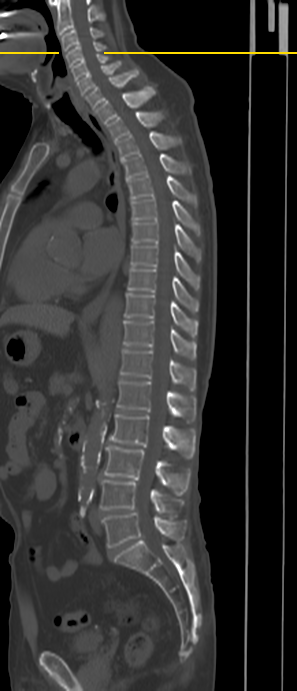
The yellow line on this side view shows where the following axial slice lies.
Level: C4.
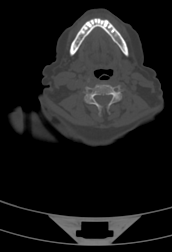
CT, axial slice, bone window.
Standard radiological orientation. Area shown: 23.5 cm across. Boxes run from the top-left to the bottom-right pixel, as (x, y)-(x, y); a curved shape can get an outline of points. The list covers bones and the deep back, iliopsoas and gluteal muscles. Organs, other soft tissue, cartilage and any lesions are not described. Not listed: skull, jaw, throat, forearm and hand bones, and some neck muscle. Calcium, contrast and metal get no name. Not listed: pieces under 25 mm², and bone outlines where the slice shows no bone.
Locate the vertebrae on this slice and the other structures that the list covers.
C4: outline (97, 84) (120, 86) (123, 90) (120, 92) (121, 99) (111, 103) (108, 109) (113, 95) (111, 93) (94, 94) (92, 98) (100, 106) (99, 114) (98, 106) (87, 102) (86, 94) (83, 92) (86, 87) (93, 88)